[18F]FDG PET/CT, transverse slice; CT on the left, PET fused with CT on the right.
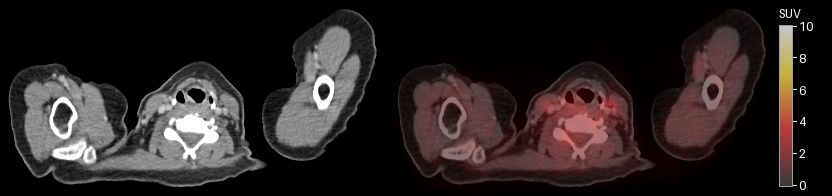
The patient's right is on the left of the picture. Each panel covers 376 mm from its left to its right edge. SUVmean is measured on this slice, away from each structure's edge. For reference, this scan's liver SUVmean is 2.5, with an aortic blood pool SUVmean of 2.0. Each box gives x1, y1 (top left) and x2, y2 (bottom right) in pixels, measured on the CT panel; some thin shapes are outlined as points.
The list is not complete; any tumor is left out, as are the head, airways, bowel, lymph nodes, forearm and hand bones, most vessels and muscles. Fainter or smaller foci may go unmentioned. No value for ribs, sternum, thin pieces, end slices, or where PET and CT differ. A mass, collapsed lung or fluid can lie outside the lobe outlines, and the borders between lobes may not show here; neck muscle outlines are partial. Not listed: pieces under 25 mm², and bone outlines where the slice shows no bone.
Middle of the neck.
Anatomy and uptake:
- Left deep back muscles (part): x1=199 y1=149 x2=208 y2=158
- Right deep back muscles (part): x1=163 y1=149 x2=176 y2=158
- Right clavicle: x1=83 y1=148 x2=95 y2=162
- Left humerus: x1=313 y1=75 x2=333 y2=110; SUVmean 0.7
- Right humerus: x1=50 y1=97 x2=77 y2=140; SUVmean 0.6
- Right scapula: x1=53 y1=140 x2=85 y2=159; SUVmean 0.9
- Cervical vertebrae (parts of two levels): outline 186,116 195,116 203,121 213,119 213,123 205,126 208,132 218,135 216,140 200,143 193,152 195,157 190,154 183,157 186,150 182,142 165,137 178,136 188,149 193,149 205,133 183,131 177,128 176,120 169,123 172,118 and x1=165 y1=129 x2=176 y2=135; SUVmean 2.0